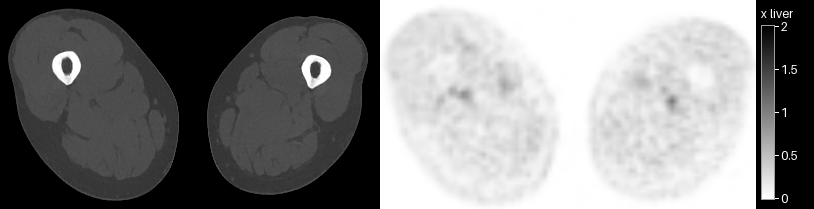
[18F]FDG PET/CT, axial view (bone window); CT on the left, PET in inverted gray scale on the right.
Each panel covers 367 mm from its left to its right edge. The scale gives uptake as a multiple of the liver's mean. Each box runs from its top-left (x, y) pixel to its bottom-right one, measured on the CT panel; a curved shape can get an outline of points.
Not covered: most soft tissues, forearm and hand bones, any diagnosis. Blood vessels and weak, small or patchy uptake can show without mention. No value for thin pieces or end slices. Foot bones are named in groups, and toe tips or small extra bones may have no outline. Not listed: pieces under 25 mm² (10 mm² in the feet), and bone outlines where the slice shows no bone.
Thighs.
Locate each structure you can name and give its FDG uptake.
Anatomy and uptake:
- Left femur: (302, 53) to (331, 88); mean uptake 0.1 times the liver's
- Right femur: (51, 49) to (81, 85); mean uptake 0.1 times the liver's